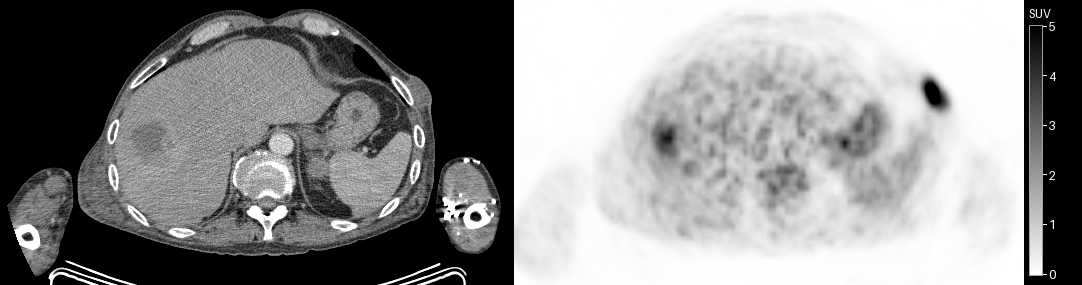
PET/CT with FDG, axial view; left: CT; right: PET, darker meaning more uptake.
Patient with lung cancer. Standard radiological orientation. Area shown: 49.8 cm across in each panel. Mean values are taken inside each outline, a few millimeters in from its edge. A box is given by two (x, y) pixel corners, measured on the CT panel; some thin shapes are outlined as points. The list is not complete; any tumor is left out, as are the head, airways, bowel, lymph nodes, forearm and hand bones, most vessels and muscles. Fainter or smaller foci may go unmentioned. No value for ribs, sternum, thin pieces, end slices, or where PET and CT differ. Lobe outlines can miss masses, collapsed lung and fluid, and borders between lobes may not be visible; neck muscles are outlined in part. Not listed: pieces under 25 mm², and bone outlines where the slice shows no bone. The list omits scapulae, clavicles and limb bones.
Level of the lung bases and upper abdomen.
[{"structure": "liver", "location": "(115, 39)-(336, 223)", "uptake": "SUVmean about 1.4 outside the focus"}, {"structure": "left upper lobe", "location": "(354, 46)-(385, 79)"}, {"structure": "spleen", "location": "(329, 132)-(411, 215)", "uptake": "SUVmean about 1.6, similar to the liver"}, {"structure": "stomach", "location": "(300, 92)-(379, 149)", "uptake": "SUVmean about 2.1; within 1 cm of its outline or inside it: peak SUV 4.6 in this picture"}, {"structure": "aorta", "location": "(269, 132)-(293, 154)", "uptake": "SUVmean about 1.4, similar to the liver"}, {"structure": "inferior vena cava", "location": "(228, 133)-(242, 149)"}, {"structure": "left deep back muscles", "location": "(275, 220)-(330, 243)", "uptake": "SUVmean about 0.7"}, {"structure": "right deep back muscles", "location": "(204, 218)-(260, 242)", "uptake": "SUVmean about 0.6"}, {"structure": "vertebrae (parts of two levels)", "location": "(272, 163)-(285, 174) and (260, 190)-(277, 197) and (251, 206)-(260, 211) and (275, 206)-(285, 211) and outline (248, 210) (266, 216) (283, 210) (287, 211) (280, 219) (274, 221) (270, 229) (270, 239) (264, 239) (263, 224) (249, 215)"}, {"structure": "right ribs", "location": "(131, 59)-(165, 86) and (107, 120)-(117, 143) and (109, 164)-(117, 189) and (127, 206)-(148, 225) and (169, 229)-(194, 237)"}, {"structure": "left ribs", "location": "(392, 76)-(413, 105) and (414, 126)-(424, 146) and (411, 161)-(419, 183) and (380, 198)-(397, 215) and (335, 221)-(356, 231)"}]
Focal uptake in the lower chest or upper abdomen, left of the midline, next to a left rib, at (410, 81)-(429, 105): peak over SUV 5, where the scale ends. There is a focus of increased uptake in the liver (peak SUV 4.6 in this picture), at (147, 133)-(157, 143).